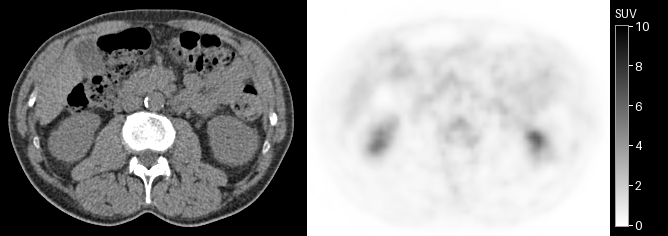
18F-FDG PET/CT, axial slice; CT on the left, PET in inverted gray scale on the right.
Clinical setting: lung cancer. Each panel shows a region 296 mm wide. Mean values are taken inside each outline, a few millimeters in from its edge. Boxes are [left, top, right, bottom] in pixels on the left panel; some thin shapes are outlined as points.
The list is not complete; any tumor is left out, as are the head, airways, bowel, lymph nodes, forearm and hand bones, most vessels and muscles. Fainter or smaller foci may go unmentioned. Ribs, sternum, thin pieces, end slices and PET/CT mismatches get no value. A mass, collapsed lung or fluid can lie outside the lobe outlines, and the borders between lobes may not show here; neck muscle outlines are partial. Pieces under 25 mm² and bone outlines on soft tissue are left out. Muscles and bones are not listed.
Abdominal level.
| Structure | Location | Uptake |
|---|---|---|
| gallbladder | [73, 39, 100, 72] | SUVmean about 1.6 |
| left kidney | [207, 116, 257, 164] | SUVmean about 2.4 |
| right kidney | [50, 113, 100, 159] | SUVmean about 2.9 |
| liver | [36, 43, 81, 124] and [93, 25, 123, 38] | SUVmean about 1.4 |
| pancreas | [127, 70, 161, 90] | SUVmean about 1.9 |
| aorta | [144, 93, 164, 110] | SUVmean about 1.2 |
| inferior vena cava | [122, 94, 141, 110] | SUVmean about 1.0 |
On PET there is increased uptake at [221, 131, 236, 149], in or next to the left kidney (peak SUV 6.2 in this picture). Increased uptake in or close to the right kidney lies at [64, 131, 77, 151]; peak SUV 5.2 in this picture.